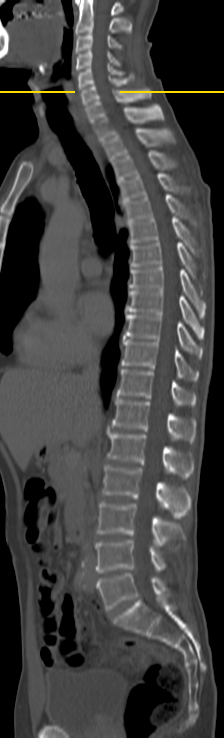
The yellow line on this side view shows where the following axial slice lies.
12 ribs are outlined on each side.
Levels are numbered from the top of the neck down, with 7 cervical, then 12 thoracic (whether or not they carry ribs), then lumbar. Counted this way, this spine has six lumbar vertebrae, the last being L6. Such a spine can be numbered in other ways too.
The line runs through the body of C6.
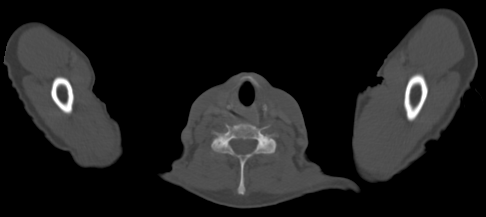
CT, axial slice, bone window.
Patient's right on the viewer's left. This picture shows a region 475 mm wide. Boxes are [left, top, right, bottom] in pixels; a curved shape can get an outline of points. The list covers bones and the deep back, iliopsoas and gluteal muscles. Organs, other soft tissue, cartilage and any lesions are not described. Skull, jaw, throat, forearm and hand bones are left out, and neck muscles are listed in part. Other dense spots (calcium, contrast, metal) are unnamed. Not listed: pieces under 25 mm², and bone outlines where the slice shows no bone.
| Structure | Location |
|---|---|
| C6 vertebra | [212, 123, 274, 155] |
| part of C7 | [237, 154, 251, 193] and [268, 139, 276, 147] |
| left humerus | [404, 72, 427, 121] |
| right humerus | [51, 76, 74, 114] |
| left deep back muscles (part) | [251, 169, 268, 184] |
| right deep back muscles (part) | [211, 165, 231, 181] |